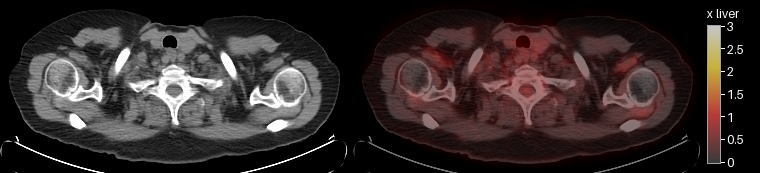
PET/CT with FDG, axial slice; CT on the left, PET fused with CT on the right.
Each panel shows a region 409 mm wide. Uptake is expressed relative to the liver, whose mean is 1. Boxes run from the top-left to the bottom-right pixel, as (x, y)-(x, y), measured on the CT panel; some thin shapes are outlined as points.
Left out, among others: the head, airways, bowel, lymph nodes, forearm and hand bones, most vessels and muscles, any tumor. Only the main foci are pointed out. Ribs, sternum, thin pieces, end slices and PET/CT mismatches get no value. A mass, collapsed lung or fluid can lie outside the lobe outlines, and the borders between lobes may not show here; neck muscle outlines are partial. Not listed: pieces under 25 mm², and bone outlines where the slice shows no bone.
Level of the thoracic inlet.
Structures:
- Left thyroid lobe: (174, 34)-(187, 51)
- Right thyroid lobe: (152, 33)-(167, 47)
- Left deep back muscles: (180, 100)-(202, 123); mean uptake 0.3 times the liver's
- Right deep back muscles: (145, 99)-(167, 122); mean uptake 0.3 times the liver's
- Left clavicle: (222, 55)-(236, 78)
- Right clavicle: (114, 50)-(127, 74)
- Left humerus: (272, 68)-(305, 107); mean uptake 0.1 times the liver's
- Right humerus: (46, 59)-(79, 98); mean uptake 0.2 times the liver's
- Left scapula: (250, 87)-(279, 107) and (268, 120)-(289, 130)
- Right scapula: (69, 81)-(102, 101) and (68, 114)-(83, 127)
- Vertebrae (parts of three levels): (162, 65)-(184, 76) and outline (181, 77) (197, 92) (177, 108) (177, 124) (173, 124) (167, 103) (160, 97) (152, 93) (144, 94) (143, 91) (147, 87) (158, 85) (162, 78) and (199, 100)-(203, 105)
- Right rib: (131, 81)-(154, 91)
- Left rib: (190, 77)-(221, 89)